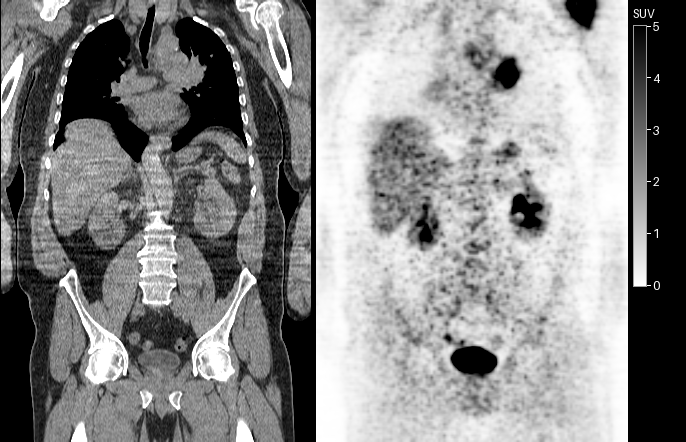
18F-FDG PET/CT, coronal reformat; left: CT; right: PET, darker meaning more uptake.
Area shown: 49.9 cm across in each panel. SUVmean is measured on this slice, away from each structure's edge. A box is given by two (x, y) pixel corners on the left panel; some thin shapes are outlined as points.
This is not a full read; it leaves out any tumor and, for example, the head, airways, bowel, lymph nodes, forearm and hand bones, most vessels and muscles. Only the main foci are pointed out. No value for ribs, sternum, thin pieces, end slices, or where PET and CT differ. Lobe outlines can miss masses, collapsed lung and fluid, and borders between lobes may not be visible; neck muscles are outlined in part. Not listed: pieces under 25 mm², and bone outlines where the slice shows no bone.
The plane lies in the middle of the trunk.
On this slice:
Left adrenal gland: (172, 170)-(184, 183)
Right adrenal gland: (122, 165)-(135, 183)
Urinary bladder: (138, 348)-(179, 370); peak above SUV 5, the top of the scale
Left kidney: (193, 180)-(234, 237); SUVmean 4.1
Right kidney: (88, 191)-(123, 248); SUVmean 3.6
Liver: (51, 120)-(130, 235); SUVmean 2.5
Left lower lobe: outline (228, 97) (237, 97) (241, 130) (243, 138) (246, 140) (246, 145) (230, 126) (207, 124) (197, 130) (181, 147) (172, 149) (172, 139) (178, 137) (183, 132) (185, 125) (190, 123) (191, 114) (218, 99) (227, 99); SUVmean 0.6
Right lower lobe: outline (91, 107) (112, 110) (123, 109) (126, 121) (138, 129) (147, 139) (139, 160) (135, 160) (122, 147) (113, 125) (105, 119) (97, 119) (96, 117) (79, 117) (66, 123) (62, 127) (62, 141) (53, 149) (53, 142) (59, 130) (62, 112) (90, 109); SUVmean 0.7
Right middle lobe: (62, 90)-(121, 111); SUVmean 0.7
Left upper lobe: (175, 19)-(237, 113); SUVmean 0.5
Right upper lobe: (63, 21)-(128, 98); SUVmean 0.5
Pancreas: (200, 167)-(215, 179); SUVmean 2.7
Spleen: outline (209, 131) (223, 133) (234, 140) (245, 155) (245, 162) (243, 164) (235, 162) (212, 139) (202, 139) (198, 143) (192, 143) (192, 140) (196, 137)
Stomach: (175, 146)-(201, 164); SUVmean 3.0; within 1 cm of its outline or inside it: peak SUV 4.7 in this picture
Left thyroid lobe: (155, 0)-(170, 23); SUVmean 1.4
Right thyroid lobe: (136, 0)-(145, 16); SUVmean 1.2
Left atrium: (133, 92)-(178, 124); SUVmean 1.8
Right atrium: (131, 118)-(140, 124)
Aorta: (141, 152)-(172, 214) and (155, 36)-(177, 57); SUVmean 1.9
Left iliac vein: (169, 290)-(189, 323); SUVmean 2.4
Right iliac vein: (130, 296)-(142, 321)
Portal and splenic vein: (200, 161)-(208, 168)
Pulmonary artery: (117, 77)-(156, 93) and (163, 56)-(182, 81); SUVmean 2.0
Left gluteus medius: (244, 288)-(267, 355); SUVmean 0.8
Right gluteus medius: (49, 290)-(70, 366); SUVmean 1.1
Left gluteus minimus: (232, 303)-(248, 360); SUVmean 1.0
Right gluteus minimus: (68, 302)-(84, 355); SUVmean 1.4
Left iliopsoas: (177, 238)-(238, 334) and (227, 386)-(234, 400) and (236, 371)-(238, 375); SUVmean 1.3
Right iliopsoas: (80, 236)-(140, 334) and (85, 391)-(93, 404); SUVmean 1.4
Left ilium and acetabulum: outline (244, 268) (254, 277) (255, 282) (246, 290) (236, 307) (234, 319) (228, 331) (228, 349) (224, 351) (214, 347) (206, 351) (201, 356) (201, 359) (196, 360) (198, 370) (194, 375) (191, 354) (197, 339) (206, 331) (211, 330) (230, 308) (235, 299) (240, 275); SUVmean 1.6
Left pubic bone: (169, 390)-(181, 409); SUVmean 2.0
Right ilium and acetabulum: outline (69, 270) (73, 270) (76, 275) (76, 293) (83, 308) (97, 324) (112, 333) (125, 348) (126, 357) (128, 358) (128, 368) (125, 374) (122, 374) (118, 360) (111, 353) (96, 353) (95, 355) (89, 353) (91, 341) (82, 323) (82, 318) (65, 287) (59, 286) (59, 281); SUVmean 1.7
Right pubic bone: (140, 390)-(152, 407); SUVmean 1.9
Left femur: (197, 346)-(233, 381) and (236, 418)-(252, 441); SUVmean 1.0
Right femur: (85, 348)-(121, 383) and (71, 421)-(86, 441); SUVmean 1.1
Left humerus: (255, 0)-(290, 87); SUVmean 0.7 away from the focus
Right humerus: (1, 54)-(22, 115) and (35, 4)-(40, 10); SUVmean 0.6
Left scapula: (236, 0)-(257, 29); SUVmean 1.6
Right scapula: (40, 0)-(68, 21); SUVmean 1.4
Vertebrae (parts of four levels): outline (152, 212) (158, 212) (160, 222) (170, 227) (150, 227) (149, 229) (145, 229) (147, 225) (154, 222) (155, 217) (157, 216) (156, 213) (152, 214) and (138, 234)-(175, 256) and (139, 258)-(175, 276) and (140, 281)-(174, 302); SUVmean 2.3
Right ribs: (98, 15)-(112, 23) and (84, 26)-(93, 33) and (72, 43)-(78, 48) and (65, 60)-(71, 66) and (61, 75)-(65, 85) and (57, 94)-(62, 104) and (54, 112)-(59, 123) and (49, 135)-(53, 145) and (46, 159)-(48, 168) and (44, 189)-(48, 199)
Left ribs: (193, 17)-(207, 25) and (214, 28)-(223, 36) and (226, 45)-(232, 51) and (232, 62)-(238, 70) and (236, 77)-(242, 85) and (239, 96)-(245, 106) and (242, 112)-(246, 124) and (246, 133)-(250, 145) and (249, 157)-(252, 168) and (251, 185)-(255, 196)
On PET there is increased uptake at (195, 195)-(226, 229) and (210, 195)-(213, 198), in or next to the left kidney (highest among them: peak above SUV 5, the top of the scale). Increased uptake in or close to the right kidney lies at (99, 204)-(116, 242) and (116, 221)-(120, 229); highest among them: peak above SUV 5, the top of the scale.
Focal uptake in the chest, left of the midline, next to the left upper lobe and the pulmonary artery, at (175, 56)-(204, 89): peak above SUV 5, the top of the scale. Focal uptake at the edge of the left humerus, at (249, 0)-(281, 29): peak above SUV 5, the top of the scale. There is a focus of increased uptake in the chest, near the midline, next to the aorta (peak SUV 4.7 in this picture), at (149, 51)-(157, 59). A focus of increased uptake lies in the chest, left of the midline, next to the pulmonary artery, at (156, 62)-(165, 68); peak SUV 4.3 in this picture.
There is also increased uptake at (128, 335)-(134, 340) (peak above SUV 5, the top of the scale), outside the named organs. Uptake is also increased at (144, 341)-(146, 344) (peak SUV 4.9 in this picture).